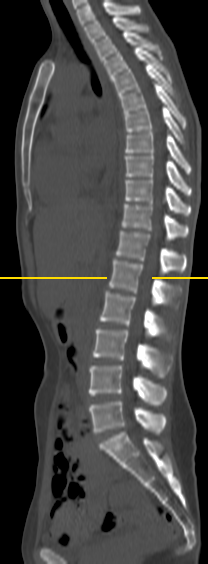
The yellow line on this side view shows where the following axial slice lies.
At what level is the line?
Level: L1.
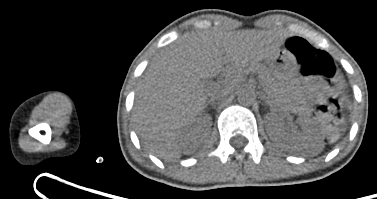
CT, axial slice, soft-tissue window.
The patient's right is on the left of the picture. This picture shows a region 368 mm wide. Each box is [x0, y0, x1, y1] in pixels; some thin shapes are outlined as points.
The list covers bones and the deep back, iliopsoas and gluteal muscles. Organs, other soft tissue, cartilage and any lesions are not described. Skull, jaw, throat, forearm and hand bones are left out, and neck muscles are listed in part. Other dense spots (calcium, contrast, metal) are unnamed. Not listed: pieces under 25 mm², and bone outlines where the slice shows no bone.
Labeled structures:
L1 vertebra: [209, 106, 263, 162]
Left 8th rib: [342, 59, 352, 72]
Left 9th rib: [354, 86, 359, 100]
Left 10th rib: [351, 123, 356, 138]
Left 11th rib: [326, 149, 338, 160]
Left 12th rib: [288, 156, 304, 162]
Right 7th rib: [159, 32, 176, 45]
Right 8th rib: [135, 61, 147, 74]
Right 9th rib: [126, 92, 133, 109]
Right 10th rib: [131, 132, 138, 146]
Right 11th rib: [149, 155, 162, 166]
Right 12th rib: [182, 159, 195, 165]
Right humerus: [29, 123, 50, 143]
Left deep back muscles: [246, 156, 291, 179]
Right deep back muscles: [185, 160, 238, 180]